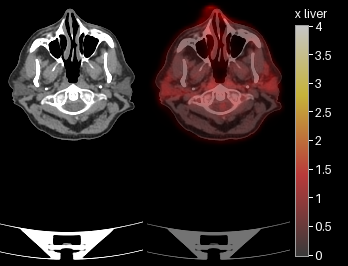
18F-FDG PET/CT, transverse slice; CT on the left, PET fused with CT on the right.
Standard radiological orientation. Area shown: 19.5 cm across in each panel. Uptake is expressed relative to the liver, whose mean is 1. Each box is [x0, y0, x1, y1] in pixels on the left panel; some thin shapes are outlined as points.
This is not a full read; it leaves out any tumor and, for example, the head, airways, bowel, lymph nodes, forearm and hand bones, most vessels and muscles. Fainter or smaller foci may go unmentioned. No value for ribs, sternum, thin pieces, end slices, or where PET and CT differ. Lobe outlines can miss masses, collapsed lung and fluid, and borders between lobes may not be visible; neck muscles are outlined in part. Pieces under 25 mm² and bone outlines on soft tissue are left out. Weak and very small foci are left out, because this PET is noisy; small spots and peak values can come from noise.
Level of the upper cervical spine.
| Structure | Location | Uptake |
|---|---|---|
| cervical vertebrae (parts of two levels) | outline 72,84 95,94 103,94 106,99 98,99 95,94 92,98 93,102 87,106 79,91 70,90 60,107 70,113 84,109 75,114 63,112 49,103 41,103 43,98 67,89 and [69, 91, 78, 100] | mean uptake 0.8 times the liver's |